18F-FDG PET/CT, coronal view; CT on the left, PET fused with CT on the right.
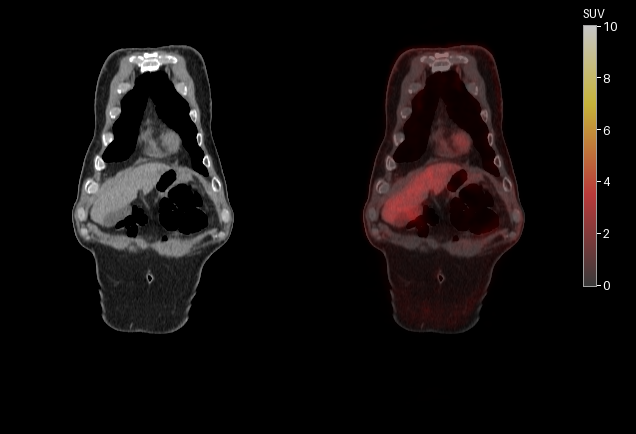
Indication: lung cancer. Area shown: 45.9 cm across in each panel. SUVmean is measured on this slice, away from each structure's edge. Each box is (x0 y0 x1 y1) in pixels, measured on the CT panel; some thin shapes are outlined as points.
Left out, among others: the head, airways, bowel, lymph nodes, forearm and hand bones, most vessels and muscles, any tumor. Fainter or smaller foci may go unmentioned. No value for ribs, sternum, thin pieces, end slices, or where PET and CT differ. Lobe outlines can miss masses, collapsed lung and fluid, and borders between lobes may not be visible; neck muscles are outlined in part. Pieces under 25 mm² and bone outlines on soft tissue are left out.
The plane lies in the front part of the trunk.
| Structure | Location | Uptake |
|---|---|---|
| gallbladder | (104 206 129 227) | SUVmean about 2.3, similar to the liver |
| liver | (90 163 169 224) | SUVmean about 2.3 |
| right middle lobe | (102 112 141 161) | SUVmean about 0.4, well below the liver |
| left upper lobe | outline 156,72 165,74 173,89 188,105 188,115 195,125 195,143 203,153 201,162 207,172 205,175 194,168 191,155 182,143 182,135 175,131 157,113 156,104 149,94 149,79 151,74 | SUVmean about 0.4, well below the liver |
| right upper lobe | (121 74 148 115) | SUVmean about 0.4, well below the liver |
| stomach | (154 169 186 194) | SUVmean about 1.0, below the liver |
| myocardium | (166 132 179 148) | - |
| right ventricle | (146 134 168 155) | - |
| sternum | (140 53 159 71) | - |
| right ribs | (95 158 100 169) and (85 181 93 192) | - |
| left ribs | (190 112 195 120) and (196 134 201 145) and (202 156 209 166) and (212 177 220 191) | - |